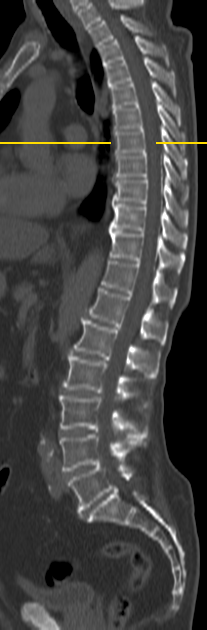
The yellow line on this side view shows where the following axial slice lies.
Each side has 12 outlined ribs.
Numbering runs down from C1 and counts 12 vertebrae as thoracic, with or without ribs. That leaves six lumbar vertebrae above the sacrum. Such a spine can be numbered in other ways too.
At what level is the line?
The line runs through the body of T7.
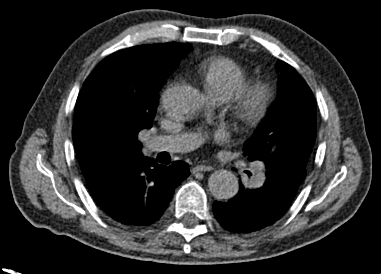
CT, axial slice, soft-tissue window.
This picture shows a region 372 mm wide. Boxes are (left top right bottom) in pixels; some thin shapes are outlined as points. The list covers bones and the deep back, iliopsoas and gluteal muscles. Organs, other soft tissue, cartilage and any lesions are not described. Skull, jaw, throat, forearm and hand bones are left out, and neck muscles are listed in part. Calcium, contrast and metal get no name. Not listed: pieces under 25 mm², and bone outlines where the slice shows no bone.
On this slice:
- Part of T6: (184 243 189 251)
- T7: (175 183 205 219) and (158 223 206 241)
- Left rib 4: (272 46 297 68)
- Left rib 5: (317 92 326 119)
- Left rib 6: (315 145 325 165)
- Left rib 7: (284 186 310 225)
- Right rib 4: (101 37 131 56)
- Right rib 5: (66 88 77 114)
- Right rib 6: (66 142 72 165)
- Right rib 7: outline 77,182 83,186 92,204 96,206 100,221 106,227 95,219 84,204 78,193
- Sternum: (183 27 223 43)
- Left scapula: (307 167 346 209)
- Right scapula: outline 38,155 42,164 52,173 57,191 67,201 81,208 83,212 76,210 58,196 51,179 37,168
- Left paraspinal muscles: (194 237 225 253)
- Right paraspinal muscles: (152 234 182 250)